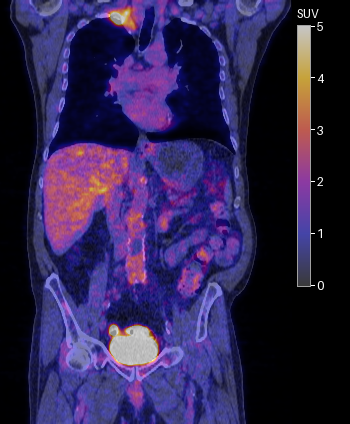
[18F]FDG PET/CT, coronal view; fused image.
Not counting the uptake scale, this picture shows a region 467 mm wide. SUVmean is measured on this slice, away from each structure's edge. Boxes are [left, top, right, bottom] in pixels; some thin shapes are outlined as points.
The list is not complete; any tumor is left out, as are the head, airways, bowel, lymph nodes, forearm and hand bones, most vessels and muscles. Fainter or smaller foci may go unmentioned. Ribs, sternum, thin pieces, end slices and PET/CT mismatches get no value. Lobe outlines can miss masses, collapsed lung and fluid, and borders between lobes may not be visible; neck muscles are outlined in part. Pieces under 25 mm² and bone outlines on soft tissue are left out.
The plane lies in the middle of the trunk.
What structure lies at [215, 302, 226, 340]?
Left gluteus medius, mean SUV 0.9.
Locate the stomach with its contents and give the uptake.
At [144, 141, 203, 190]; mean SUV 0.9.
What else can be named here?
Right humerus: [29, 0, 61, 16]; mean SUV 0.4
Right femur: [66, 349, 89, 370]; mean SUV 0.7
Left common iliac artery: [135, 272, 144, 280]
Left iliac bone: [196, 281, 221, 340]; mean SUV 0.9
Aorta: [124, 182, 147, 275] and [144, 47, 167, 63]; mean SUV 2.0
Left humerus: [236, 0, 260, 16]; mean SUV 0.5
Middle lobe of the right lung: [63, 86, 117, 110]; mean SUV 0.4
Right iliac vein: [99, 315, 106, 329]
Right lobe of the thyroid: [132, 0, 143, 23]; mean SUV 1.7
Lower lobe of the right lung: [48, 105, 137, 157]; mean SUV 0.4
Right iliac artery: [102, 300, 108, 309]
Pulmonary artery: [114, 68, 167, 89]; mean SUV 1.7
Right ribs: [95, 13, 108, 18] and [77, 21, 87, 27] and [67, 32, 73, 40] and [63, 49, 68, 57] and [62, 64, 67, 72] and [62, 79, 67, 89] and [59, 98, 64, 112] and [52, 122, 58, 138] and [43, 148, 47, 158] and [39, 178, 42, 187]
Left iliopsoas muscle: [172, 291, 209, 384]; mean SUV 0.8
Spleen: [224, 180, 231, 203]
Portal or splenic vein: [168, 195, 176, 200]
Right gluteus minimus: [52, 298, 62, 346]; mean SUV 0.8
Left external iliac vein: [163, 330, 171, 342]
Left pelvic bone: [137, 347, 181, 380]; mean SUV 1.5
Left clavicle: [179, 0, 192, 5]
Right clavicle: [98, 0, 108, 1]
Right gluteus medius: [41, 291, 52, 350]; mean SUV 0.8
Left lobe of the thyroid: [155, 4, 162, 18]
Bladder: [110, 340, 156, 365]; peak above the display maximum of SUV 5
Pancreas: [176, 199, 192, 205]
Upper lobe of the right lung: [66, 19, 133, 93]; mean SUV 0.4
Left ribs: [180, 19, 195, 23] and [200, 26, 209, 37] and [213, 41, 221, 50] and [218, 56, 223, 65] and [219, 71, 223, 80] and [219, 88, 223, 98] and [222, 109, 228, 125] and [230, 137, 236, 151] and [235, 167, 238, 177]
Lower lobe of the left lung: [148, 114, 233, 153]; mean SUV 0.2
Right pelvic bone: outline 53,272 58,278 63,297 79,329 86,336 101,341 109,354 123,366 133,368 132,380 125,378 109,363 105,363 103,367 96,369 92,363 88,363 88,356 82,350 68,346 62,311 55,296 45,286 46,278; mean SUV 1.1
Left atrium: [123, 92, 167, 128]; mean SUV 1.8
Left iliac artery: [165, 321, 171, 333]
Left gluteus minimus: [208, 306, 217, 342]; mean SUV 0.7
Upper lobe of the left lung: [163, 19, 221, 121]; mean SUV 0.4
Right iliopsoas muscle: [62, 268, 104, 337] and [63, 375, 76, 391]; mean SUV 1.0
Liver: [43, 143, 115, 254] and [121, 152, 129, 175]; mean SUV 2.5
IVC: [105, 152, 126, 260]; mean SUV 1.8
On PET there is increased uptake at [109, 325, 157, 365], in or next to the bladder (peak above the display maximum of SUV 5).
There is a focus of increased uptake in the lower neck or upper chest, right of the midline, next to the upper lobe of the right lung and the right lobe of the thyroid (peak above the display maximum of SUV 5), at [109, 8, 134, 27].